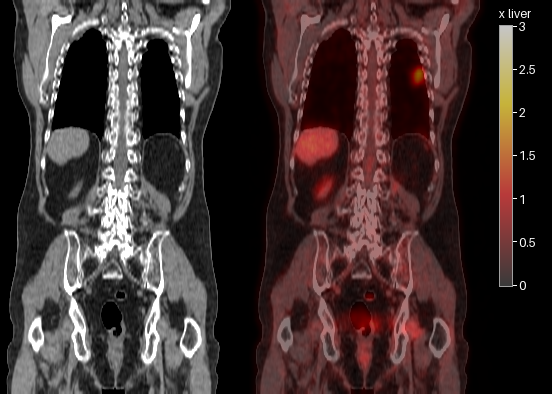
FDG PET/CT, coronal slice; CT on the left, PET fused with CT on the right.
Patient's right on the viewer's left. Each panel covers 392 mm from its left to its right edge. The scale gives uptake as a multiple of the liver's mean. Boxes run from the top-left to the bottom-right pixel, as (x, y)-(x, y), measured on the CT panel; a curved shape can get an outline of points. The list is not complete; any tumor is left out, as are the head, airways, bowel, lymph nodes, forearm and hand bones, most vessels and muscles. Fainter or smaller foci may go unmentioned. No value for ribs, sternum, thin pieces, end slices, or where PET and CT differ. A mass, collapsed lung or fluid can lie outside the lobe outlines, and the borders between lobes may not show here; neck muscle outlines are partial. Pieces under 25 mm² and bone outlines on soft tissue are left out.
The plane lies in the back part of the trunk.
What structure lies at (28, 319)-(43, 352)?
Right femur.
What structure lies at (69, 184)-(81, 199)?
Right kidney.
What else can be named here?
Right hip bone: (69, 297)-(89, 362); mean uptake 0.3 times the liver's
Right ilium: (64, 231)-(80, 293); mean uptake 0.4 times the liver's
Vertebrae (parts of 17 levels): (122, 3)-(126, 8) and (121, 13)-(127, 21) and (102, 19)-(106, 24) and (118, 22)-(130, 33) and (107, 28)-(143, 43) and (112, 44)-(120, 52) and (126, 44)-(138, 55) and (114, 53)-(118, 65) and (128, 53)-(134, 65) and (113, 69)-(117, 80) and (128, 69)-(131, 80) and (112, 84)-(118, 99) and (127, 84)-(133, 96) and (112, 100)-(119, 115) and (126, 100)-(132, 115) and (111, 116)-(119, 130) and (125, 116)-(133, 130) and (109, 131)-(117, 146) and (125, 131)-(133, 146) and (108, 147)-(114, 162) and (127, 150)-(134, 162) and (103, 166)-(113, 177) and (125, 169)-(135, 180) and (97, 181)-(139, 209) and outline (105, 197) (107, 197) (106, 205) (109, 213) (112, 212) (114, 206) (116, 206) (119, 213) (123, 213) (124, 227) (119, 227) (115, 215) (108, 227) (105, 212) (95, 212) (94, 215) (89, 215) (87, 206) (94, 206) (94, 209) (97, 210) (98, 206) (102, 205) and (125, 200)-(131, 212) and (101, 216)-(105, 227) and (103, 216)-(132, 243) and (98, 231)-(102, 240) and (128, 235)-(133, 243) and (99, 241)-(128, 252); mean uptake 0.5 times the liver's
Right deep back muscles: (102, 0)-(119, 27) and (88, 228)-(94, 234); mean uptake 0.4 times the liver's
Right gluteus maximus: (23, 285)-(34, 318)
Right upper lobe: (64, 28)-(105, 68); mean uptake 0.3 times the liver's
Left deep back muscles: (128, 0)-(144, 30); mean uptake 0.4 times the liver's
Left scapula: outline (197, 13) (199, 21) (196, 30) (190, 34) (190, 83) (189, 87) (186, 87) (185, 78) (189, 68) (186, 34) (174, 33) (174, 28) (176, 31) (187, 31) and (201, 0)-(209, 5)
Left femur: (180, 319)-(201, 359); mean uptake 0.2 times the liver's
Liver: (47, 128)-(89, 165); here 1.1 times the whole liver's mean
Right ribs: (73, 19)-(97, 33) and (99, 28)-(105, 33) and (106, 41)-(110, 49) and (61, 44)-(68, 52) and (109, 53)-(112, 62) and (56, 59)-(62, 65) and (109, 66)-(112, 74) and (54, 69)-(60, 77) and (53, 81)-(58, 90) and (109, 84)-(110, 90) and (51, 94)-(55, 102) and (109, 97)-(110, 102) and (48, 109)-(52, 121) and (108, 109)-(110, 118) and (105, 128)-(108, 137) and (45, 131)-(48, 143) and (41, 156)-(44, 168)
Left ribs: (145, 28)-(172, 40) and (139, 41)-(145, 46) and (169, 47)-(178, 52) and (134, 53)-(140, 62) and (172, 59)-(180, 65) and (133, 66)-(137, 77) and (175, 72)-(182, 80) and (134, 84)-(136, 90) and (179, 91)-(184, 99) and (133, 94)-(137, 105) and (180, 109)-(184, 121) and (134, 113)-(137, 118) and (182, 131)-(185, 143) and (136, 131)-(139, 140) and (186, 159)-(189, 171) and (180, 184)-(183, 190)
Left ilium and ischium: (141, 231)-(169, 365); mean uptake 0.5 times the liver's
Right lower lobe: (52, 56)-(106, 137); mean uptake 0.2 times the liver's
Right scapula: outline (53, 13) (58, 13) (58, 15) (59, 16) (70, 16) (70, 21) (68, 22) (68, 24) (59, 24) (58, 25) (58, 27) (56, 28) (56, 30) (54, 31) (54, 33) (53, 34) (53, 37) (52, 38) (51, 43) (50, 44) (50, 49) (49, 50) (48, 55) (47, 56) (47, 77) (45, 78) (45, 80) (43, 81) (43, 83) (42, 84) (42, 96) (44, 97) (44, 99) (41, 99) (41, 97) (40, 96) (40, 84) (41, 83) (41, 81) (43, 80) (43, 75) (45, 74) (45, 59) (46, 58) (47, 53) (48, 52) (48, 47) (49, 46) (49, 44) (51, 43) (51, 34) (52, 33) (52, 28) (51, 27) (51, 19) (52, 18); mean uptake 0.3 times the liver's
Left gluteus maximus: (195, 300)-(204, 318)
Left lower lobe: (140, 41)-(179, 137); mean uptake 0.2 times the liver's
Right gluteus medius: (33, 235)-(66, 302); mean uptake 0.3 times the liver's
Left gluteus medius: (164, 241)-(203, 315); mean uptake 0.3 times the liver's
Sacrum: (121, 247)-(146, 287) and (80, 247)-(105, 284) and (103, 266)-(121, 277); mean uptake 0.3 times the liver's
Focal uptake in the left lung field, in or next to the left lower lobe, at (166, 69)-(174, 80): peak uptake 1.8 times the liver's mean.